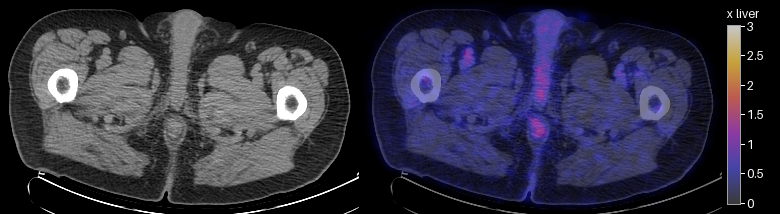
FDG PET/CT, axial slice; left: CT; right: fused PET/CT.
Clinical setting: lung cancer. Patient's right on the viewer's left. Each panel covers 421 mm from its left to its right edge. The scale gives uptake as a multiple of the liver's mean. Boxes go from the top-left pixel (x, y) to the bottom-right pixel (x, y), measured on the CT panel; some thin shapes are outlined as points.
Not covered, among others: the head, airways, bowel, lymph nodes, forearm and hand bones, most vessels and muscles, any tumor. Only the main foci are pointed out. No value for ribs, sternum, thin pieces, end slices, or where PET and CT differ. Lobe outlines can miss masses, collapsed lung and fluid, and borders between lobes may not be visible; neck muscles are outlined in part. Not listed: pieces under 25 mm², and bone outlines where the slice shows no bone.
Level of the upper thighs, below the pelvic bones.
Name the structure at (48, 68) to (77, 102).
Right femur, about 0.5 x liver.
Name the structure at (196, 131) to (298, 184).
Left gluteus maximus, about 0.3 x liver.
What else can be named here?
Left femur: (276, 86) to (306, 120); about 0.4 x liver
Right gluteus maximus: (46, 114) to (146, 173); about 0.3 x liver